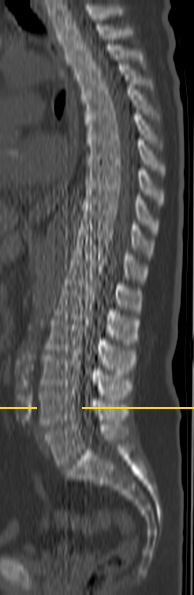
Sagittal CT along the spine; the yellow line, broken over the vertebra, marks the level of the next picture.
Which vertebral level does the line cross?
The slice is at L4.
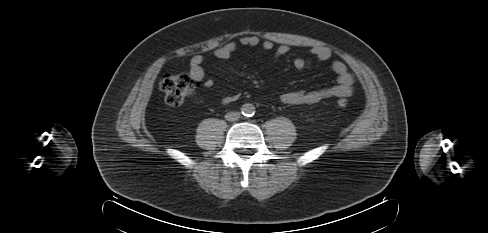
Transverse CT slice, soft-tissue window.
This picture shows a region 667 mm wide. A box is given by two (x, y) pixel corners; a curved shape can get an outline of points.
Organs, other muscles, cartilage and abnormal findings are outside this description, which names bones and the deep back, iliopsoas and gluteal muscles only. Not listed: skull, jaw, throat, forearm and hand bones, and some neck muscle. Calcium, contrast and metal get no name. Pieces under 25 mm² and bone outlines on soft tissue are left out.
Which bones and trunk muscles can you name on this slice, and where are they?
L4: outline (240, 123) (255, 125) (262, 134) (267, 150) (277, 157) (261, 161) (254, 160) (247, 170) (246, 186) (241, 183) (244, 174) (238, 162) (233, 160) (230, 165) (227, 162) (226, 164) (221, 157) (216, 156) (224, 147) (231, 127). Left iliac bone at (301, 146)-(325, 163). The right iliac bone is at (168, 150)-(186, 159). Left paraspinal muscles at (250, 163)-(296, 198). The right paraspinal muscles are at (195, 162)-(241, 197). Left psoas muscle: (265, 118)-(294, 148). Right psoas muscle: (198, 119)-(225, 149).